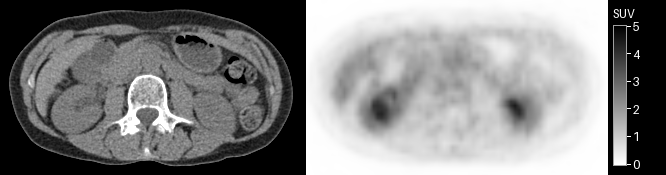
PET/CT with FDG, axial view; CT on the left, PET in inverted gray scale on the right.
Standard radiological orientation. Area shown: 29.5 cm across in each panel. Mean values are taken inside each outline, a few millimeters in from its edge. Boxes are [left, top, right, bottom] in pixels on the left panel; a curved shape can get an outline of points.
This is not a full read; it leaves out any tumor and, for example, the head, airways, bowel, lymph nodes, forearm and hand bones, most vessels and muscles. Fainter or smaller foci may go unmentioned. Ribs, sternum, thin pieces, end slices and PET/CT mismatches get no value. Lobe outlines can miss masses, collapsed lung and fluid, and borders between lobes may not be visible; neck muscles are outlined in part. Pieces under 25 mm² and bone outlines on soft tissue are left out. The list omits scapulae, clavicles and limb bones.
The slice passes through the abdomen.
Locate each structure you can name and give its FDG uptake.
Structures:
- Gallbladder: [73, 43, 101, 77]; SUVmean 1.0
- Left kidney: [196, 94, 233, 127]; SUVmean 3.1
- Right kidney: [51, 84, 101, 130]; SUVmean 3.0
- Liver: outline 83,37 93,37 95,43 62,72 61,79 47,98 44,113 40,113 36,105 40,69 54,51; SUVmean 1.8
- Pancreas: [114, 48, 133, 67]
- Stomach: [173, 34, 221, 71]; SUVmean 0.8
- Aorta: [142, 51, 161, 71]; SUVmean 2.2
- Left deep back muscles: [156, 126, 215, 159]; SUVmean 0.8
- Right deep back muscles: [77, 131, 142, 159]; SUVmean 0.8
- Left psoas: [170, 80, 192, 114]; SUVmean 1.0
- Right psoas: [105, 86, 122, 117]; SUVmean 1.2
- Vertebrae (parts of two levels): outline 140,76 162,80 170,113 191,122 177,122 171,132 159,122 152,124 160,115 157,108 140,107 134,111 139,122 121,135 120,125 111,123 128,113 129,88 and [131, 126, 137, 133]; SUVmean 1.6
On PET there is increased uptake at [205, 103, 213, 114], in or next to the left kidney (peak SUV 4.5 in this picture). On PET there is increased uptake at [69, 105, 77, 117], in or next to the right kidney (peak SUV 4.3 in this picture).